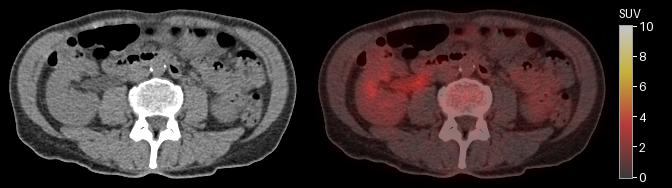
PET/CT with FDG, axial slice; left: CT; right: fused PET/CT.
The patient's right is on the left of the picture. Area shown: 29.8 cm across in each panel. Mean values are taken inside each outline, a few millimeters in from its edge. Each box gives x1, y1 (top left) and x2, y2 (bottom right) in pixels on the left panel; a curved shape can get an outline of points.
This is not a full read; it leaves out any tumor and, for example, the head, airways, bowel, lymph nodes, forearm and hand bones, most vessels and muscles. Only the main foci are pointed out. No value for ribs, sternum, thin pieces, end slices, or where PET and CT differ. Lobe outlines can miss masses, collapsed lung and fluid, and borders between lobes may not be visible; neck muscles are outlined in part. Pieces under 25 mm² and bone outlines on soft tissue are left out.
Abdomen.
| Structure | Location | Uptake |
|---|---|---|
| left kidney | x1=212 y1=104 x2=233 y2=120 | - |
| right kidney | x1=46 y1=60 x2=96 y2=123 | SUVmean 2.1 |
| stomach | x1=179 y1=31 x2=207 y2=50 and x1=160 y1=31 x2=170 y2=37 | - |
| aorta | x1=149 y1=61 x2=165 y2=74 | - |
| inferior vena cava | x1=128 y1=67 x2=147 y2=80 | - |
| left deep back muscles | x1=162 y1=134 x2=224 y2=168 | SUVmean 0.7 |
| right deep back muscles | x1=83 y1=134 x2=148 y2=168 | SUVmean 0.7 |
| left psoas | x1=183 y1=86 x2=205 y2=122 | SUVmean 0.8 |
| right psoas | x1=99 y1=86 x2=128 y2=122 | SUVmean 0.9 |
| vertebrae (parts of two levels) | x1=129 y1=78 x2=182 y2=139 and outline 143,127 147,127 151,135 150,139 155,143 166,129 173,134 174,139 166,137 156,148 154,167 149,167 151,143 144,137 135,139 | SUVmean 1.8 |